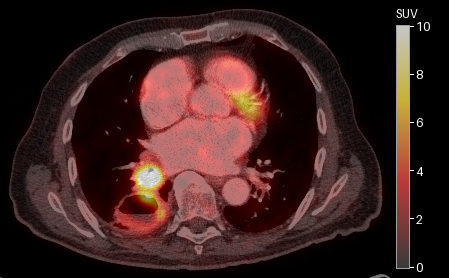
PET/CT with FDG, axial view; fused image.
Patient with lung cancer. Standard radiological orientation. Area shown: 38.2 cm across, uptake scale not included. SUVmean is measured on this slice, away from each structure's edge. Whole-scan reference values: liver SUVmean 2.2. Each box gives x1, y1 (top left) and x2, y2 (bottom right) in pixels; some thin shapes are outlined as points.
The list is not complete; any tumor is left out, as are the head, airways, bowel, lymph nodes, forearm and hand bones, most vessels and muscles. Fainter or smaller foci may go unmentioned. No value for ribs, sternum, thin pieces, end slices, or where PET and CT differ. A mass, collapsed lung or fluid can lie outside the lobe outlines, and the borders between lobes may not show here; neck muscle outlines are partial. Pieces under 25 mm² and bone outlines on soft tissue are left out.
The slice passes through the chest.
| Structure | Location | Uptake |
|---|---|---|
| left lower lobe | x1=224 y1=135 x2=317 y2=231 | SUVmean about 0.8, well below the liver |
| right lower lobe | x1=78 y1=149 x2=137 y2=219 | SUVmean about 0.7, well below the liver |
| right middle lobe | x1=72 y1=51 x2=160 y2=162 | SUVmean about 0.6, well below the liver |
| left upper lobe | x1=253 y1=37 x2=316 y2=153 and x1=232 y1=37 x2=242 y2=42 | SUVmean about 0.4, well below the liver |
| myocardium | x1=232 y1=88 x2=268 y2=124 | peak SUV 7.3 in this picture |
| left atrium | x1=156 y1=117 x2=249 y2=171 | SUVmean about 2.3, similar to the liver |
| right atrium | x1=141 y1=60 x2=191 y2=125 | SUVmean about 2.5, similar to the liver |
| right ventricle | x1=200 y1=54 x2=255 y2=93 | SUVmean about 3.1, above the liver |
| aorta | x1=190 y1=86 x2=223 y2=114 and x1=223 y1=177 x2=249 y2=205 | SUVmean about 2.2, similar to the liver |
| left deep back muscles | x1=206 y1=239 x2=251 y2=253 | SUVmean about 0.8 |
| right deep back muscles | x1=150 y1=239 x2=192 y2=256 | SUVmean about 0.8 |
| left scapula | x1=313 y1=175 x2=346 y2=214 | - |
| right scapula | x1=48 y1=193 x2=92 y2=236 | - |
| sternum | x1=180 y1=26 x2=211 y2=44 | - |
| vertebrae (parts of two levels) | x1=175 y1=171 x2=217 y2=221 and x1=176 y1=228 x2=219 y2=242 and x1=195 y1=245 x2=202 y2=253 | SUVmean about 2.0 |
| right ribs | x1=103 y1=49 x2=125 y2=67 and x1=70 y1=83 x2=86 y2=105 and x1=63 y1=120 x2=71 y2=142 and x1=69 y1=158 x2=75 y2=184 and x1=78 y1=200 x2=103 y2=236 and x1=165 y1=215 x2=179 y2=233 | - |
| left ribs | x1=270 y1=35 x2=286 y2=48 and x1=303 y1=63 x2=320 y2=91 and x1=318 y1=109 x2=325 y2=133 and x1=315 y1=149 x2=325 y2=176 and x1=289 y1=189 x2=312 y2=228 and x1=216 y1=217 x2=224 y2=229 | - |
An area of increased uptake lies in the chest, right of the midline, covering x1=119 y1=155 x2=167 y2=231; peak over SUV 10, where the scale ends.